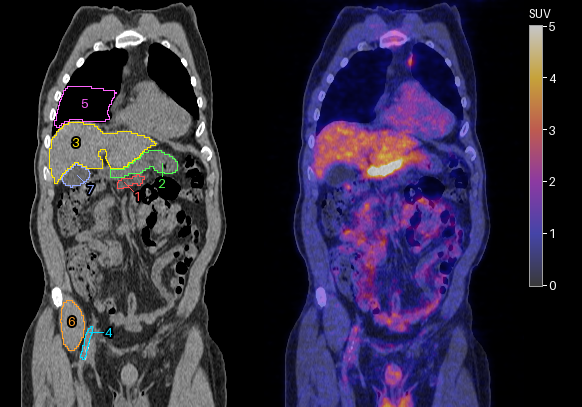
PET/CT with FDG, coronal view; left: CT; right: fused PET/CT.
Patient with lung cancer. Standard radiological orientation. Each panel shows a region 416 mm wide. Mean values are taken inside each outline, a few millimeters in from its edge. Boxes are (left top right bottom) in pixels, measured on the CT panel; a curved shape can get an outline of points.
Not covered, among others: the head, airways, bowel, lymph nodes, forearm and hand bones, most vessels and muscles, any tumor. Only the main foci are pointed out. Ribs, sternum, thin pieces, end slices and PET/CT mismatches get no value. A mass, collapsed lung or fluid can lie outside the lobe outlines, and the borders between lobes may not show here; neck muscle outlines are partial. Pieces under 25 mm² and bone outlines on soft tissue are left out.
The plane lies in the front part of the trunk.
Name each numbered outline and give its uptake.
1: pancreas, mean SUV 1.2, below the liver
2: stomach with its contents, mean SUV 2.5; within 1 cm of its outline or inside it: peak above the display maximum of SUV 5
3: liver, mean SUV 2.9
4: right external iliac or femoral artery
5: middle lobe of the right lung, mean SUV 0.5, well below the liver
6: right iliopsoas muscle, mean SUV 0.8
7: gallbladder, mean SUV 0.5, well below the liver
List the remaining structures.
Lower lobe of the right lung: (52 126 57 132)
Upper lobe of the left lung: (147 45 197 117); mean SUV 0.5, well below the liver
Upper lobe of the right lung: (68 49 127 91); mean SUV 0.5, well below the liver
Heart muscle: (153 98 189 136); mean SUV 1.5, below the liver
Right atrium: (112 98 117 108)
Left ventricle: (162 105 185 130); mean SUV 1.9, below the liver
Right ventricle: (119 83 171 138); mean SUV 1.8, below the liver
Right femoral vein: (88 339 95 355)
Right iliac bone: (51 287 61 305); mean SUV 1.4
Sternum: (115 30 142 48)
Right ribs: (94 43 97 50) and (77 58 83 67) and (63 75 69 83) and (54 92 60 100) and (49 109 55 119) and (45 137 48 147) and (43 167 48 179)
Left ribs: (162 41 168 48) and (180 58 186 67) and (190 77 194 85) and (197 98 201 106) and (195 124 203 136) and (205 146 210 157)